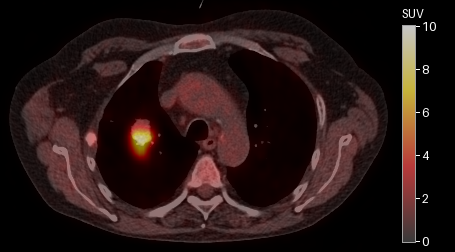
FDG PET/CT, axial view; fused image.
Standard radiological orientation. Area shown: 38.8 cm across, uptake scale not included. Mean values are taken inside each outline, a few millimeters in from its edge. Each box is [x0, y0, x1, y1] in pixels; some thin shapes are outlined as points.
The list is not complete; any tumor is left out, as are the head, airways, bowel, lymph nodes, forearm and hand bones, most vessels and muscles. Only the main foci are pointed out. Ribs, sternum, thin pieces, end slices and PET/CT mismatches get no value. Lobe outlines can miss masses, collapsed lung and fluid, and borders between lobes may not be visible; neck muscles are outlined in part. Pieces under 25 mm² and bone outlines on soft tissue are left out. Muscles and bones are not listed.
Thoracic level.
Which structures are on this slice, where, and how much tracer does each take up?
Left lower lobe, [228, 176, 297, 205], SUVmean 0.4. Left upper lobe [228, 51, 315, 182]: SUVmean 0.3. Right upper lobe [97, 62, 197, 207]: SUVmean 0.4. Aorta [181, 74, 249, 165]: SUVmean 1.4.
There is a focus of increased uptake in the right lung field, in or next to the right upper lobe (peak SUV 9.1 in this picture), at [128, 123, 155, 159].